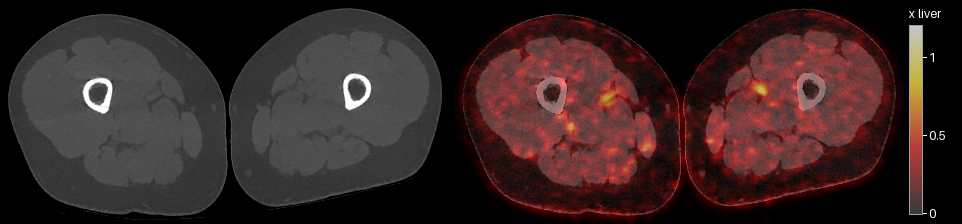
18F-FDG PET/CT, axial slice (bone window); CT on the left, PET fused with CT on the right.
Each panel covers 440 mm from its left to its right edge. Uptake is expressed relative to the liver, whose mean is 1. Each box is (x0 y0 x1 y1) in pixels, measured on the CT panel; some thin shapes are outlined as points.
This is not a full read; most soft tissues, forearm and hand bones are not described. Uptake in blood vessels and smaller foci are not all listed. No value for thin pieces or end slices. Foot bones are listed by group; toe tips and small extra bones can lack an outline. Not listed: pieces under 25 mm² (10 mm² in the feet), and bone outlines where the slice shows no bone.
The slice passes through the thighs.
[{"structure": "left femur", "location": "(342 71 372 110)", "uptake": "mean uptake 0.1 times the liver's"}, {"structure": "right femur", "location": "(81 76 112 113)", "uptake": "mean uptake 0.1 times the liver's"}]